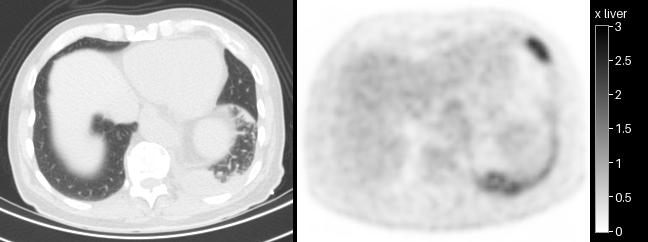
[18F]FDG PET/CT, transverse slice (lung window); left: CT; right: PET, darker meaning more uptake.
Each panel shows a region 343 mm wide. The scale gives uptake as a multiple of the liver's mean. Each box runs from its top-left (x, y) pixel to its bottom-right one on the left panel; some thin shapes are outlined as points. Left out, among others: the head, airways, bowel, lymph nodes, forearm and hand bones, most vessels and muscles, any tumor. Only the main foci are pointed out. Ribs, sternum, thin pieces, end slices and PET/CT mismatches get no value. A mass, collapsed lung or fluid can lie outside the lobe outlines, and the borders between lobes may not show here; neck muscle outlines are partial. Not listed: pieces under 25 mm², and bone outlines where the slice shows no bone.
Level of the lung bases and upper abdomen.
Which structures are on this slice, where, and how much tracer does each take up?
The liver is at (52, 52) to (128, 165), mean uptake on this slice 0.8 times the whole liver's mean. Right lower lobe outline (50, 59) (54, 60) (47, 78) (49, 91) (46, 99) (52, 141) (69, 168) (80, 174) (89, 174) (101, 163) (105, 147) (102, 138) (90, 131) (94, 115) (101, 115) (115, 124) (137, 124) (123, 155) (122, 186) (105, 199) (87, 201) (66, 196) (47, 181) (38, 167) (33, 145) (34, 84) (39, 71): mean uptake 0.4 times the liver's. Right middle lobe at (51, 37) to (128, 59). The left upper lobe is at outline (225, 50) (250, 70) (255, 82) (256, 109) (235, 104) (232, 99) (229, 101) (229, 97) (224, 98) (227, 101) (217, 102) (220, 93) (234, 97) (243, 88) (239, 73) (236, 72) (238, 68) (230, 58) (225, 60). The spleen is at (194, 120) to (228, 156). Myocardium (169, 40) to (223, 115): mean uptake 0.5 times the liver's. The left ventricle is at (185, 47) to (215, 91), mean uptake 0.6 times the liver's. Right ventricle (125, 40) to (193, 99): mean uptake 0.7 times the liver's. Aorta (139, 116) to (178, 146): mean uptake 0.7 times the liver's. Inferior vena cava (110, 98) to (137, 120): mean uptake 0.7 times the liver's. Left deep back muscles, (156, 197) to (199, 217), mean uptake 0.3 times the liver's. Right deep back muscles, (99, 198) to (147, 218), mean uptake 0.3 times the liver's. Sternum: (129, 30) to (155, 40). Vertebrae (parts of two levels): outline (140, 144) (155, 145) (157, 151) (144, 151) (137, 161) (138, 172) (142, 177) (138, 185) (144, 190) (131, 193) (133, 181) (129, 174) (129, 157) and (146, 167) to (167, 177) and (154, 185) to (163, 189) and outline (163, 188) (166, 192) (157, 195) (151, 206) (144, 197) (133, 194) (135, 192) (144, 191) (151, 193) (154, 190). Right ribs at (52, 42) to (58, 49) and (28, 70) to (35, 89) and (28, 110) to (34, 126) and (26, 140) to (33, 157) and (36, 172) to (50, 191) and (65, 199) to (90, 208). Left ribs at (225, 39) to (241, 52) and (252, 67) to (262, 84) and (257, 100) to (263, 117) and (258, 128) to (264, 144) and (247, 162) to (260, 183) and (204, 194) to (230, 202).
Focal uptake at the edge of a left rib, at (233, 40) to (247, 60): peak uptake 2.3 times the liver's mean.